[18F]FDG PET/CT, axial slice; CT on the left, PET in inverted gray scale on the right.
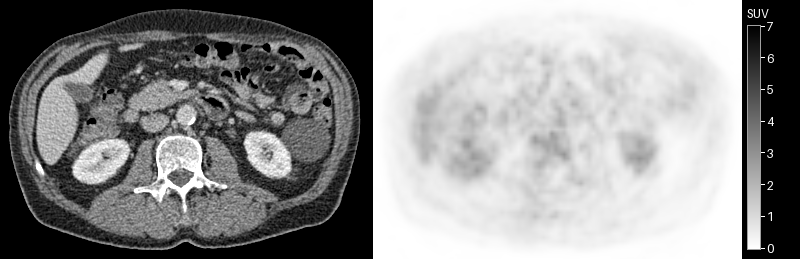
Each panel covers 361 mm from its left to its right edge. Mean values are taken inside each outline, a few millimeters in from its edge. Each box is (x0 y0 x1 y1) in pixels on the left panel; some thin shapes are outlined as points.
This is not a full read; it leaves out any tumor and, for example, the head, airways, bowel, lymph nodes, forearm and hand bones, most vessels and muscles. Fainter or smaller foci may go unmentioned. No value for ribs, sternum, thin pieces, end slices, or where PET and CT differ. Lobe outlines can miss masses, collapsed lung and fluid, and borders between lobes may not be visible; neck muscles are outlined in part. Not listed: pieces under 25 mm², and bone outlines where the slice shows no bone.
Abdominal level.
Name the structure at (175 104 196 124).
Aorta, SUVmean 1.8.
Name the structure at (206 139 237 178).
Left psoas, SUVmean 0.9.
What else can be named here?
Liver: (37 53 108 164) and (120 44 140 50); SUVmean 1.7
Left deep back muscles: (191 188 262 233); SUVmean 0.6
Right kidney: (72 139 130 183); SUVmean 1.9
Left kidney: (244 131 290 177); SUVmean 1.7
Gallbladder: (64 82 93 101); SUVmean 1.2
Pancreas: (134 81 182 110); SUVmean 1.3
Inferior vena cava: (141 113 168 132); SUVmean 1.3
Vertebra: outline 169,136 194,139 202,153 199,167 203,177 225,187 205,183 189,187 183,199 185,210 180,191 174,187 167,186 160,200 148,190 135,192 135,188 146,187 157,180 160,172 157,148; SUVmean 1.9
Right deep back muscles: (95 194 180 237); SUVmean 0.8
Right psoas: (129 142 151 181); SUVmean 0.7
Right rib: (37 162 42 173)